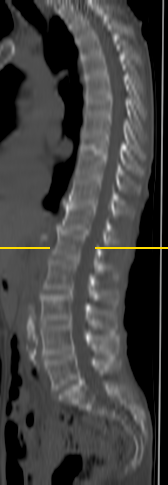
The yellow line on this side view shows where the following axial slice lies.
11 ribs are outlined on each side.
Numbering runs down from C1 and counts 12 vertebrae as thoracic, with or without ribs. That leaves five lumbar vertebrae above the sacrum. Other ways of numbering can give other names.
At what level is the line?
The line runs through the body of L1.
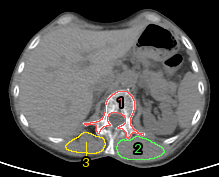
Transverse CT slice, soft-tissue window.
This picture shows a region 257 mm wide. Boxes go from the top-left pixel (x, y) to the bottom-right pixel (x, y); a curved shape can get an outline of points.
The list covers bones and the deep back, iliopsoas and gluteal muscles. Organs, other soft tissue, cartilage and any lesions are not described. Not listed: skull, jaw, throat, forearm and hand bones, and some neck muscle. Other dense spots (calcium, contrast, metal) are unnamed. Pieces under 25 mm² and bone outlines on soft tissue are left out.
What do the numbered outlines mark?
1: L1 vertebra
2: left deep back muscles
3: right deep back muscles
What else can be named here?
Part of T12: (100, 130) to (113, 153)
Left 7th rib: (182, 37) to (191, 48)
Left 8th rib: (192, 62) to (197, 71)
Left 9th rib: (199, 82) to (203, 93)
Left 10th rib: (192, 110) to (199, 123)
Left 11th rib: (165, 136) to (176, 143)
Right 7th rib: (29, 37) to (38, 48)
Right 8th rib: (19, 63) to (22, 71)
Right 9th rib: (14, 86) to (17, 96)
Right 10th rib: (20, 115) to (26, 125)
Right 11th rib: (49, 138) to (61, 141)
Left psoas: (135, 112) to (139, 123)
Right psoas: (95, 109) to (98, 115)